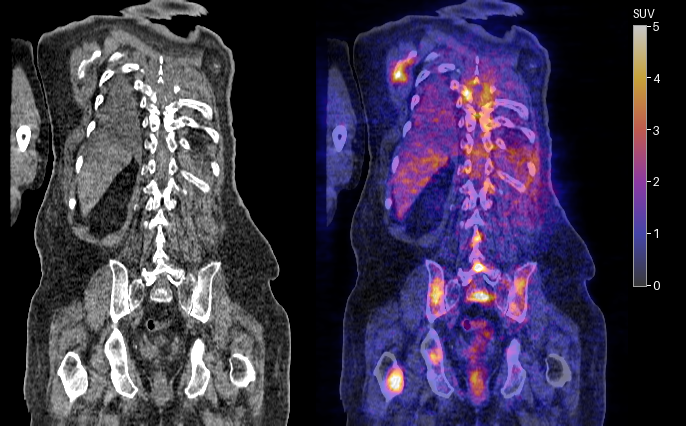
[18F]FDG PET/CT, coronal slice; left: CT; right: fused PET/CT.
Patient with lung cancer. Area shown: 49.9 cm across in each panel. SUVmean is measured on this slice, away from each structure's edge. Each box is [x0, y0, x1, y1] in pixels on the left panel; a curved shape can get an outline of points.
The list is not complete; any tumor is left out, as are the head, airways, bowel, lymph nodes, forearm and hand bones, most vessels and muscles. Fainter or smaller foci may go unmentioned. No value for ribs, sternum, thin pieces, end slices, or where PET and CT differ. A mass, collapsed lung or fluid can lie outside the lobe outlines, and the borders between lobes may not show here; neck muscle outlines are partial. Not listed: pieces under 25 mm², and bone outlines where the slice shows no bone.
The plane lies in the back part of the trunk.
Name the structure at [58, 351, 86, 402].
Right femur, mean SUV 0.7 away from the focus.
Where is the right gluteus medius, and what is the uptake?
At [85, 265, 111, 320] and [56, 323, 81, 356]; mean SUV 0.7.
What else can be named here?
Liver: [77, 146, 130, 215]; mean SUV 2.3
Vertebrae (parts of 13 levels): [159, 58, 161, 63] and [158, 66, 161, 74] and [157, 77, 162, 83] and [141, 84, 150, 95] and [174, 88, 178, 93] and [152, 96, 154, 102] and [163, 101, 180, 119] and [146, 105, 158, 113] and [149, 116, 158, 130] and [163, 118, 179, 130] and [166, 133, 176, 151] and [150, 135, 156, 153] and [169, 158, 177, 174] and [148, 160, 154, 172] and [143, 178, 178, 209] and [145, 197, 152, 209] and [171, 199, 175, 207] and [149, 208, 166, 226] and [143, 221, 146, 226] and [155, 225, 163, 241] and [153, 242, 167, 260] and outline 157,259 161,259 163,264 169,268 180,270 180,275 177,276 177,279 166,269 157,271 149,277 144,277 144,270 145,272 153,272 157,267; mean SUV 2.4 away from the focus
Left paraspinal muscles: [166, 184, 205, 262] and [163, 60, 187, 100]; mean SUV 1.4 outside the focus
Right humerus: [16, 124, 29, 151]; mean SUV 1.1
Right paraspinal muscles: [122, 223, 153, 269] and [135, 54, 157, 91] and [139, 212, 147, 217]; mean SUV 1.1
Left gluteus maximus: [236, 409, 243, 423] and [240, 312, 250, 326]
Sacrum: [167, 274, 196, 312] and [129, 280, 143, 311] and [150, 289, 171, 301] and [145, 276, 154, 284]; mean SUV 1.5 outside the focus
Right iliac bone: [110, 259, 128, 322]; mean SUV 1.9 away from the foci
Left gluteus medius: [213, 272, 257, 352]; mean SUV 0.9
Left ribs: [179, 99, 211, 117] and [179, 116, 196, 127] and [204, 128, 217, 142] and [180, 139, 189, 149] and [212, 161, 217, 174] and outline 183,171 203,180 208,186 207,189 200,189 195,183 186,179 182,174
Right scapula: outline 96,49 99,51 99,55 94,57 92,61 87,61 84,64 83,74 82,76 79,76 78,69 80,62 82,60 88,60
Left femur: [230, 353, 254, 387]; mean SUV 0.4
Left pelvic bone: [185, 340, 209, 399]; mean SUV 1.2
Left iliac bone: [190, 261, 219, 322]; mean SUV 2.4
Right gluteus maximus: [53, 302, 79, 339] and [80, 413, 88, 419]; mean SUV 0.6
Right pelvic bone: [105, 328, 137, 397]; mean SUV 1.5
Right ribs: [110, 53, 120, 61] and [122, 64, 137, 72] and [99, 69, 112, 85] and [134, 81, 142, 89] and [96, 96, 102, 108] and [140, 96, 145, 106] and [143, 116, 148, 127] and [87, 122, 93, 136] and [144, 141, 148, 149] and [77, 156, 81, 172] and [141, 167, 146, 174] and [69, 199, 74, 207]
A focus of increased uptake lies in the spine, at [158, 263, 167, 271]; peak above the display maximum of SUV 5. A focus of increased uptake lies at the edge of the sacrum, at [157, 293, 175, 299]; peak above the display maximum of SUV 5. A focus of increased uptake lies in the right femur, at [73, 373, 84, 389]; peak above the display maximum of SUV 5. There is a focus of increased uptake in the chest, right of the midline, next to the right scapula (peak above the display maximum of SUV 5), at [77, 64, 89, 80]. A focus of increased uptake lies in the chest, near the midline, next to the spine and the right paraspinal muscles, at [146, 88, 154, 100]; peak above the display maximum of SUV 5. There is a focus of increased uptake in the right iliac bone (SUV up to 4.5 here), at [115, 293, 123, 303]. Uptake next to a vertebra can come from degenerative change or muscle, though infection, inflammation or a tumor can look alike.